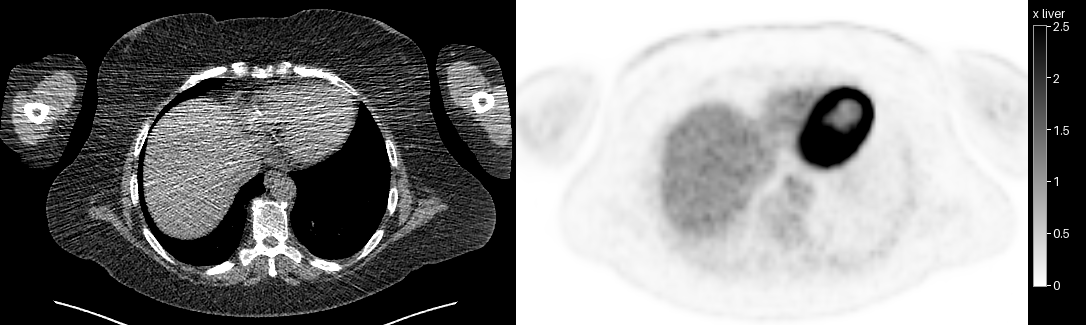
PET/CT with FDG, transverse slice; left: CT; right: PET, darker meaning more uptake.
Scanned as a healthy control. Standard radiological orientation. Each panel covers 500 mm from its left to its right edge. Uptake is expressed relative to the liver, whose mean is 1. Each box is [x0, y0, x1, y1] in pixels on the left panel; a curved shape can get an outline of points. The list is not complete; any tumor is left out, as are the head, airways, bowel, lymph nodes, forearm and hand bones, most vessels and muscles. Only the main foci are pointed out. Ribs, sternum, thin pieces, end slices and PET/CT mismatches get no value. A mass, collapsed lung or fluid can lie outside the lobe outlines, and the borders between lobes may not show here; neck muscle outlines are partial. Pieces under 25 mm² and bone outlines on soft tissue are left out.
Level of the lung bases and upper abdomen.
[{"structure": "liver", "location": "[146, 101, 243, 233]", "uptake": "here 1.0 times the whole liver's mean"}, {"structure": "left lower lobe", "location": "[292, 153, 389, 259]", "uptake": "mean uptake 0.3 times the liver's"}, {"structure": "right lower lobe", "location": "outline 144,144 145,200 155,223 173,236 192,237 208,231 226,212 236,190 256,174 263,174 264,192 253,198 244,210 240,240 225,261 206,266 184,263 156,240 144,216 138,189 138,165", "uptake": "mean uptake 0.4 times the liver's"}, {"structure": "right middle lobe", "location": "outline 210,78 225,78 225,86 178,103 155,121 175,96"}, {"structure": "left upper lobe", "location": "[342, 104, 387, 157]", "uptake": "mean uptake 0.2 times the liver's"}, {"structure": "myocardium", "location": "[283, 88, 354, 164]", "uptake": "above 2.5 times the liver's mean, the top of the scale"}, {"structure": "left ventricle", "location": "[308, 96, 345, 141]", "uptake": "mean uptake 1.3 times the liver's"}, {"structure": "right ventricle", "location": "[248, 85, 322, 128]", "uptake": "mean uptake 1.1 times the liver's"}, {"structure": "aorta", "location": "[272, 178, 297, 203]", "uptake": "mean uptake 0.8 times the liver's"}, {"structure": "inferior vena cava", "location": "[233, 153, 258, 180]", "uptake": "mean uptake 0.9 times the liver's"}, {"structure": "left deep back muscles", "location": "[277, 257, 313, 278]", "uptake": "mean uptake 0.3 times the liver's"}, {"structure": "right deep back muscles", "location": "[229, 257, 267, 279]", "uptake": "mean uptake 0.3 times the liver's"}, {"structure": "left humerus", "location": "[471, 92, 494, 113]", "uptake": "mean uptake 0.3 times the liver's"}, {"structure": "right humerus", "location": "[23, 103, 49, 123]", "uptake": "mean uptake 0.3 times the liver's"}, {"structure": "sternum", "location": "[251, 68, 272, 77]"}, {"structure": "vertebrae (parts of two levels)", "location": "[241, 201, 299, 263] and [269, 259, 275, 275]", "uptake": "mean uptake 0.7 times the liver's"}, {"structure": "right ribs", "location": "[183, 72, 205, 87] and [134, 125, 148, 155] and [131, 176, 137, 204] and [144, 229, 173, 262] and [208, 262, 233, 273]"}, {"structure": "left ribs", "location": "[322, 72, 353, 90] and [386, 140, 396, 165] and [388, 188, 396, 213] and [358, 231, 382, 258] and [310, 260, 339, 270]"}]